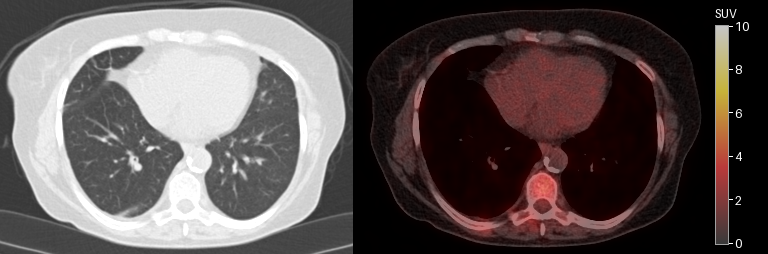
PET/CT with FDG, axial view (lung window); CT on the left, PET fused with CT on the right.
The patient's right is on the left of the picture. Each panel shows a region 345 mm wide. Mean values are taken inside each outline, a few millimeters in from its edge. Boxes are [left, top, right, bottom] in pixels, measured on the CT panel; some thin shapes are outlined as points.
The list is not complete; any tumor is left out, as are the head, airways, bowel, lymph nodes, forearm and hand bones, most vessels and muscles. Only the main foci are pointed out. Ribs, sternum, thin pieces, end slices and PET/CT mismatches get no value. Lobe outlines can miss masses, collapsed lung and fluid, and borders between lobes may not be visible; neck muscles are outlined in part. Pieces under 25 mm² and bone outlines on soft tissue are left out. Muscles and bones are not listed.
The slice passes through the chest.
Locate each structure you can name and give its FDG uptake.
Left lower lobe, [204, 113, 299, 218], SUVmean 0.5. The right lower lobe is at [63, 82, 183, 217], SUVmean 0.5. Right middle lobe, [63, 46, 143, 112], SUVmean 0.4. Left upper lobe [238, 58, 297, 125]: SUVmean 0.5. Myocardium outline 221,58 242,61 251,75 251,88 245,109 233,125 212,131 209,126 226,118 240,100 244,81 240,67 224,65 212,72 183,105 180,96 204,67: SUVmean 1.4. Left atrium [170, 107, 206, 135]: SUVmean 1.4. The right atrium is at [127, 73, 177, 126], SUVmean 1.5. The left ventricle is at [184, 66, 243, 125], SUVmean 1.5. The right ventricle is at [154, 49, 223, 97], SUVmean 1.4. Aorta [187, 147, 211, 171]: SUVmean 1.2.